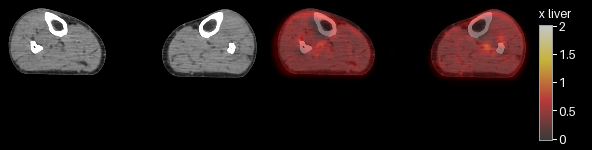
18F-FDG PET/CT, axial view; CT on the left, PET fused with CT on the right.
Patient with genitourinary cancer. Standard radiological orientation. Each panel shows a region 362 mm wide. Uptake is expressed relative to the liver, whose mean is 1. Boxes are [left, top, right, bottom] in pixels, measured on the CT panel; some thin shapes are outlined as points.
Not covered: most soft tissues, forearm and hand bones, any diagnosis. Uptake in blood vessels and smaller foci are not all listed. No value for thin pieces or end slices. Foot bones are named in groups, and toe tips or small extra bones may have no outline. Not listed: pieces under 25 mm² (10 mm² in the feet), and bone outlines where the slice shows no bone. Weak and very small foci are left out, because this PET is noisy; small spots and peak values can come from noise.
Lower legs.
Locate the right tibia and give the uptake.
At [44, 12, 67, 36]; about 0.3 x liver.
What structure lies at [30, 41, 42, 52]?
Right fibula.
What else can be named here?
Left fibula: [228, 43, 235, 53]
Left tibia: [199, 12, 222, 37]; about 0.2 x liver